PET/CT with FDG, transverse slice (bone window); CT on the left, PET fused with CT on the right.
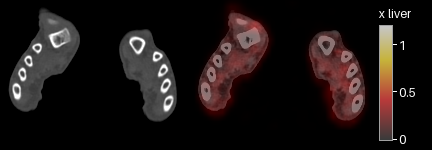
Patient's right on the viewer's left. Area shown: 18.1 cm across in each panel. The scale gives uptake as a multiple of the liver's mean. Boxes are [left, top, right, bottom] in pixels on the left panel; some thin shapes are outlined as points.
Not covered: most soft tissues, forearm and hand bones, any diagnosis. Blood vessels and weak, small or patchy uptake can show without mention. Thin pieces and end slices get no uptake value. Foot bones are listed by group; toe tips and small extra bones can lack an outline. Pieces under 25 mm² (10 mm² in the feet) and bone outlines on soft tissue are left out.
Ankle or foot level.
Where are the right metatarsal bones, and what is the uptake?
Outline 27,55 31,56 32,65 26,69 25,80 20,84 21,95 16,100 12,86 19,80 18,71 25,64 24,59 and [48, 27, 70, 48] and [32, 43, 41, 53]; mean uptake 0.1 times the liver's.
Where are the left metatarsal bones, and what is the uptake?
At [158, 63, 173, 112] and [129, 35, 145, 55] and [152, 51, 162, 62]; mean uptake 0.1 times the liver's.
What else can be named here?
Right toe bones: [48, 19, 56, 24]